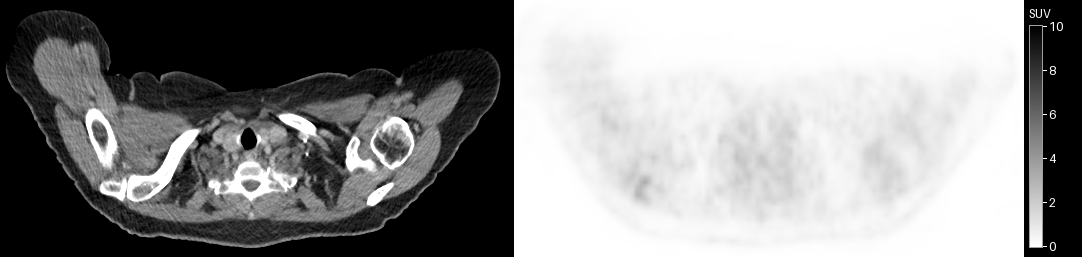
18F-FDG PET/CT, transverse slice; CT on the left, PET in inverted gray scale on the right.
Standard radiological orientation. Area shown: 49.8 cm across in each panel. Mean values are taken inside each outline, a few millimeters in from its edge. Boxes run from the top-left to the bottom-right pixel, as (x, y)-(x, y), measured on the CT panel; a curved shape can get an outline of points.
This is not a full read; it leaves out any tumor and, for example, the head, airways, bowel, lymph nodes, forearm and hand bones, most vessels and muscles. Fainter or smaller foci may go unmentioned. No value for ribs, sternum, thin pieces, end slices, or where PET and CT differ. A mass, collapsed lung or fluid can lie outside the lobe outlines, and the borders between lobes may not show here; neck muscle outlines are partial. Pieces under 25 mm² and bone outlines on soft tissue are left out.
The slice passes through the thoracic inlet.
Outlined structures:
Left thyroid lobe: (258, 129)-(268, 145)
Right thyroid lobe: (224, 133)-(238, 151)
Left deep back muscles: (255, 193)-(287, 217); SUVmean about 1.1
Right deep back muscles: (217, 193)-(245, 215); SUVmean about 1.1
Left clavicle: (278, 114)-(314, 133); SUVmean about 0.5
Right clavicle: outline (197, 128) (200, 130) (198, 134) (181, 154) (167, 183) (147, 198) (128, 198) (129, 177) (157, 172) (173, 143) (186, 131); SUVmean about 1.1
Left humerus: (370, 117)-(413, 168); SUVmean about 1.1
Right humerus: (86, 108)-(118, 176); SUVmean about 1.2
Left scapula: (346, 138)-(379, 173) and (367, 184)-(392, 205); SUVmean about 1.5
Right scapula: (100, 175)-(127, 201); SUVmean about 1.6
Vertebrae (parts of two levels): (238, 161)-(258, 170) and (215, 171)-(286, 199); SUVmean about 1.6
Right rib: (209, 180)-(218, 187)
Left rib: (273, 172)-(296, 186)